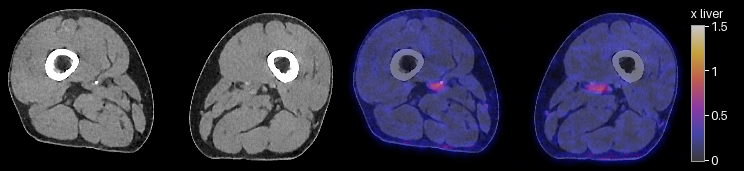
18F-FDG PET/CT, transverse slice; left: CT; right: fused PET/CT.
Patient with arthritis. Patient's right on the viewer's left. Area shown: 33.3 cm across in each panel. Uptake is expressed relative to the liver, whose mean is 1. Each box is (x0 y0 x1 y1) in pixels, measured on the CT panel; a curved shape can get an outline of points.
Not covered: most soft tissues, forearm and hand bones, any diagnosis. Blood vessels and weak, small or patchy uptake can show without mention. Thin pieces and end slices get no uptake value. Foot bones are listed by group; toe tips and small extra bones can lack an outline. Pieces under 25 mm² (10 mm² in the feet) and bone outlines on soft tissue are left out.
Thigh level.
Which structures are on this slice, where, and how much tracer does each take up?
[{"structure": "left femur", "location": "(267 48 299 82)", "uptake": "about 0.1 x liver"}, {"structure": "right femur", "location": "(45 48 79 80)", "uptake": "about 0.1 x liver"}]